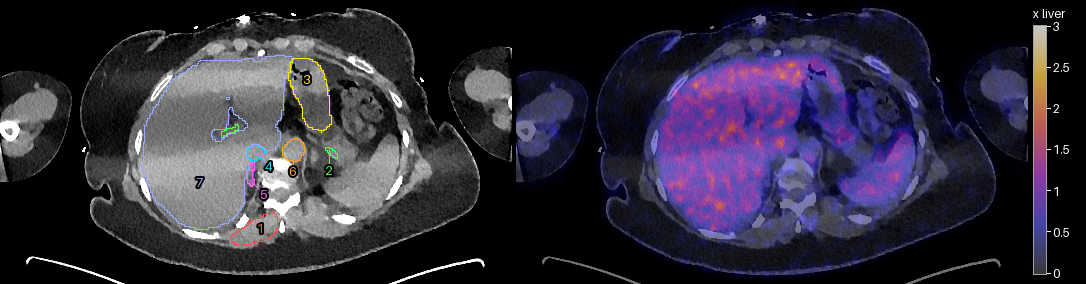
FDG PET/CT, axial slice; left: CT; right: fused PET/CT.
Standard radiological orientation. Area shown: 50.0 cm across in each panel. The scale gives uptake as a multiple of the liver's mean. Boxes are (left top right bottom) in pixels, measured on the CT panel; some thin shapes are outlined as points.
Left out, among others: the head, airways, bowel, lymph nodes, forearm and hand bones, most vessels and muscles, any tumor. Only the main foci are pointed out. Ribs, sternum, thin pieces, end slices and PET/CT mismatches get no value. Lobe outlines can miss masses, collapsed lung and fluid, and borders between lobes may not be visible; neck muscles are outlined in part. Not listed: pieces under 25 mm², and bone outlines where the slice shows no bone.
Abdominal level.
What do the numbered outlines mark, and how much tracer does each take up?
1: right deep back muscles, mean uptake 0.2 times the liver's
2: portal and splenic vein
3: stomach, mean uptake 0.6 times the liver's; within 1 cm of its outline or inside it: peak uptake 2.1 times the liver's mean
4: inferior vena cava
5: right adrenal gland
6: aorta, mean uptake 0.6 times the liver's
7: liver, mean uptake on this slice 1.0 times the whole liver's mean
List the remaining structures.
Left adrenal gland: (310 148 317 163)
Pancreas: (327 134 357 163); mean uptake 0.3 times the liver's
Spleen: (325 138 400 206); mean uptake 0.8 times the liver's
Left deep back muscles: (288 206 337 235); mean uptake 0.2 times the liver's
Right humerus: (0 121 19 141); mean uptake 0.2 times the liver's
Sternum: (259 50 265 55)
Vertebrae (parts of three levels): (264 159 297 181) and (290 193 300 200) and (265 197 300 216) and (279 224 284 232)
Right ribs: (151 76 170 101) and (135 131 142 155) and (141 179 151 201) and (236 214 248 227) and (186 229 219 238)
Left ribs: (349 57 373 73) and (391 92 400 107) and (403 131 407 147) and (386 177 400 199) and (332 214 353 222)